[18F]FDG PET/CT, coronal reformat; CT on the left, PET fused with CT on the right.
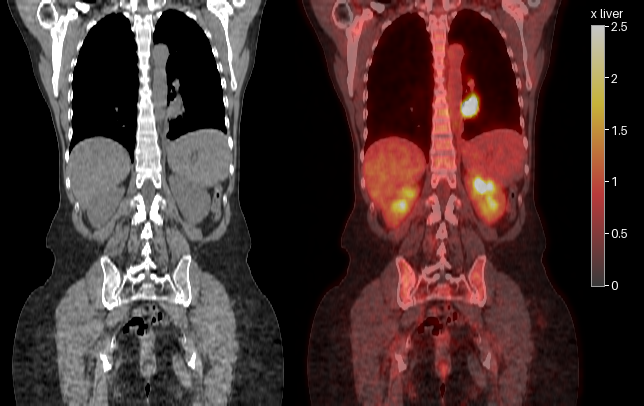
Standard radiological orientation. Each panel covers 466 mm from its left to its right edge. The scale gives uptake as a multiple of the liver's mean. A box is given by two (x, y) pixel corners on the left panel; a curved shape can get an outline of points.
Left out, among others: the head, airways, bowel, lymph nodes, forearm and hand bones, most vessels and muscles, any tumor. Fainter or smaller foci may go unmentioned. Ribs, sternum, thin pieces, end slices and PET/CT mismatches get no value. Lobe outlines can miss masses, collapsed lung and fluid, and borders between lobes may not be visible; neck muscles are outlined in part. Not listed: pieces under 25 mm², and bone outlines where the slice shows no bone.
The plane lies in the back part of the trunk.
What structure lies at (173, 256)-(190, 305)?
Left iliac bone, about 0.9 x liver.
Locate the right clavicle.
At (75, 3)-(88, 11).
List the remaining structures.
Right kidney: (86, 187)-(124, 227); about 1.6 x liver
Right iliac bone: (100, 256)-(118, 308); about 0.9 x liver
Right ischium: (100, 353)-(110, 371)
Right scapula: outline (68, 9) (76, 9) (77, 18) (74, 21) (69, 21) (66, 25) (61, 47) (57, 93) (55, 96) (52, 80) (54, 66) (51, 28) (55, 27) (59, 16) (67, 15); about 0.7 x liver
Lower lobe of the right lung: (70, 69)-(138, 161); about 0.3 x liver
Left scapula: outline (207, 0) (227, 0) (232, 9) (231, 15) (228, 16) (227, 33) (228, 43) (231, 47) (231, 68) (236, 84) (234, 90) (232, 90) (231, 86) (226, 34) (220, 19) (214, 15) (213, 11) (207, 8); about 0.7 x liver
Left kidney: (169, 175)-(209, 224); about 1.6 x liver
Upper lobe of the right lung: (73, 12)-(136, 90); about 0.2 x liver
Left humerus: (232, 0)-(245, 8)
Pulmonary artery: (176, 81)-(178, 86)
Left ribs: (153, 12)-(160, 21) and (187, 12)-(195, 18) and (205, 31)-(210, 36) and (213, 47)-(217, 55) and (217, 62)-(221, 71) and (221, 78)-(225, 86) and (224, 97)-(227, 105) and (225, 116)-(228, 127) and (229, 137)-(232, 149) and (230, 166)-(233, 171) and (224, 197)-(225, 202)
Liver: (70, 137)-(129, 208); mean uptake on this slice 1.0 times the whole liver's mean
Vertebrae (parts of 18 levels): (130, 0)-(136, 2) and (147, 0)-(153, 2) and (120, 0)-(136, 11) and (148, 0)-(165, 8) and (134, 16)-(151, 27) and (136, 28)-(150, 40) and (138, 41)-(149, 55) and (139, 53)-(148, 65) and (141, 66)-(147, 80) and (141, 81)-(149, 93) and (141, 94)-(150, 105) and (139, 106)-(153, 121) and (137, 122)-(155, 133) and (136, 137)-(158, 152) and (136, 153)-(160, 171) and (136, 172)-(160, 186) and (130, 194)-(145, 221) and (150, 194)-(165, 221) and (131, 212)-(137, 224) and (158, 215)-(162, 224) and (141, 222)-(151, 236) and (141, 244)-(150, 255) and (130, 256)-(155, 271); about 1.0 x liver
Right psoas muscle: (130, 187)-(132, 193)
Right pelvic bone: (110, 340)-(113, 349)
Aorta: (152, 44)-(168, 124); about 0.8 x liver
Right paraspinal muscles: (107, 225)-(140, 268); about 0.4 x liver
Sacrum: (117, 272)-(177, 305); about 0.7 x liver
Right gluteus medius: (86, 262)-(102, 305); about 0.3 x liver
Left pelvic bone: (184, 337)-(185, 343)
Upper lobe of the left lung: (153, 9)-(218, 74); about 0.2 x liver
Left gluteus medius: (190, 262)-(202, 296); about 0.3 x liver
Right humerus: (37, 0)-(58, 30); about 0.2 x liver
Right ribs: (123, 12)-(132, 21) and (86, 22)-(94, 30) and (77, 41)-(81, 49) and (71, 59)-(75, 68) and (69, 75)-(72, 80) and (68, 91)-(72, 102) and (68, 109)-(72, 121) and (69, 128)-(72, 140) and (65, 150)-(68, 161) and (66, 178)-(69, 186) and (75, 203)-(77, 208)
Lower lobe of the left lung: (166, 66)-(225, 140); about 0.3 x liver
Left gluteus maximus: (192, 275)-(235, 405) and (177, 362)-(190, 383); about 0.3 x liver
Left paraspinal muscles: (152, 222)-(187, 264); about 0.3 x liver
Right gluteus maximus: (56, 281)-(101, 405); about 0.3 x liver
Left ischium: (188, 353)-(195, 368)
Spleen: (167, 131)-(228, 186); about 0.8 x liver
On PET there is increased uptake at (179, 178)-(198, 193) and (193, 197)-(199, 205), in or next to the left kidney (brightest of these: peak above the display maximum of 2.5 x liver). Increased uptake in or close to the right kidney lies at (103, 200)-(110, 208); peak above the display maximum of 2.5 x liver.
Focal uptake in the chest, left of the midline, next to the lower lobe of the left lung and the aorta, at (166, 94)-(184, 118): peak above the display maximum of 2.5 x liver.